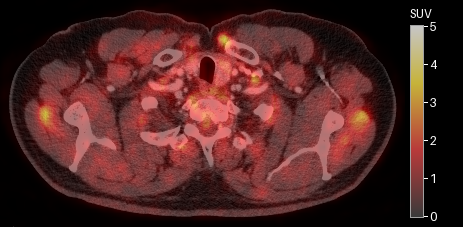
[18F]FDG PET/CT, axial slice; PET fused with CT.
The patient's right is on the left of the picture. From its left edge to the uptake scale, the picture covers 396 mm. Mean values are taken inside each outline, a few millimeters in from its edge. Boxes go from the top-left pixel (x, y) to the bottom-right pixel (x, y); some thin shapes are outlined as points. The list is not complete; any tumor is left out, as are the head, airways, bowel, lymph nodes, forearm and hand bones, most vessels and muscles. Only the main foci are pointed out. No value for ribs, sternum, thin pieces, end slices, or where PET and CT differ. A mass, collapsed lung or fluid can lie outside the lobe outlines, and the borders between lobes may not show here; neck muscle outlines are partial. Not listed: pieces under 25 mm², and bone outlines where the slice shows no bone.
The slice passes through the thoracic inlet.
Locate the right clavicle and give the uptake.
At (152, 49) to (180, 66); mean SUV 0.8.
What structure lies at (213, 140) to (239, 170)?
Left paraspinal muscles, mean SUV 1.2.
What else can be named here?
Left ribs: (229, 104) to (243, 114) and (251, 105) to (271, 119) and (243, 138) to (251, 144)
Left scapula: outline (329, 110) (343, 117) (342, 126) (329, 136) (326, 168) (330, 177) (323, 178) (320, 158) (314, 151) (302, 152) (283, 165) (299, 149) (317, 141); mean SUV 1.1
Vertebrae (parts of two levels): (190, 99) to (228, 121) and (184, 125) to (197, 133) and outline (226, 128) (229, 129) (228, 135) (216, 138) (212, 142) (211, 162) (207, 159) (200, 140) (186, 132) (188, 129) (197, 131) (201, 136) (211, 137) (216, 131) (223, 131) and (172, 134) to (186, 149) and (233, 137) to (245, 147); mean SUV 1.9
Left clavicle: (226, 41) to (259, 64); mean SUV 1.0
Right lobe of the thyroid: (183, 52) to (209, 74)
Right ribs: (143, 99) to (157, 109) and (182, 103) to (188, 109) and (142, 127) to (179, 145)
Left lobe of the thyroid: (210, 53) to (231, 85); mean SUV 1.8
Right paraspinal muscles: (172, 140) to (202, 169); mean SUV 1.3
Right scapula: outline (76, 102) (84, 106) (93, 131) (107, 138) (113, 147) (91, 143) (76, 169) (71, 170) (69, 166) (79, 132) (64, 119) (64, 113); mean SUV 1.0
There is a focus of increased uptake in the lower neck, near the midline, next to the left clavicle (SUV up to 3.8 here), at (220, 35) to (228, 45). A focus of increased uptake lies at the level of the lower neck, 16 cm right of the midline, at (41, 108) to (49, 122); SUV up to 3.6 here. A focus of increased uptake lies at the level of the lower neck, 15 cm left of the midline, at (355, 112) to (366, 121); SUV up to 3.1 here.